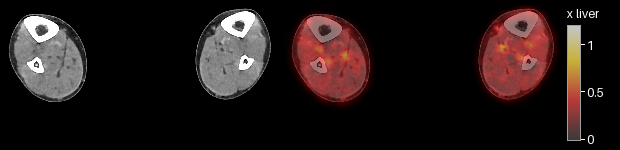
FDG PET/CT, axial slice; left: CT; right: fused PET/CT.
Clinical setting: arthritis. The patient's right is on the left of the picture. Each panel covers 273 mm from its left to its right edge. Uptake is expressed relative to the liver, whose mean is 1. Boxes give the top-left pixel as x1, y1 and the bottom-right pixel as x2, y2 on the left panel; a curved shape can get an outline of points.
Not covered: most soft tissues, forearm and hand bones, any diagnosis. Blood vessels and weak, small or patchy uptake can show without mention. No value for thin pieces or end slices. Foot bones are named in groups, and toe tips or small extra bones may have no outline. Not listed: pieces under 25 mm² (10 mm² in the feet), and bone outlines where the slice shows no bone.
The slice passes through the lower legs.
| Structure | Location | Uptake |
|---|---|---|
| left fibula | x1=238 y1=54 x2=253 y2=70 | - |
| right fibula | x1=27 y1=57 x2=44 y2=73 | - |
| left tibia | x1=222 y1=10 x2=254 y2=36 | mean uptake 0.1 times the liver's |
| right tibia | x1=23 y1=16 x2=58 y2=43 | mean uptake 0.1 times the liver's |